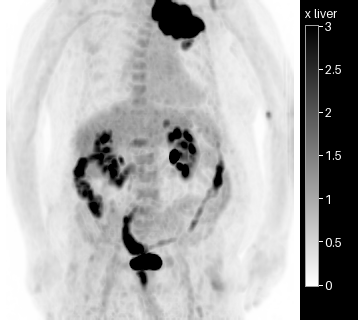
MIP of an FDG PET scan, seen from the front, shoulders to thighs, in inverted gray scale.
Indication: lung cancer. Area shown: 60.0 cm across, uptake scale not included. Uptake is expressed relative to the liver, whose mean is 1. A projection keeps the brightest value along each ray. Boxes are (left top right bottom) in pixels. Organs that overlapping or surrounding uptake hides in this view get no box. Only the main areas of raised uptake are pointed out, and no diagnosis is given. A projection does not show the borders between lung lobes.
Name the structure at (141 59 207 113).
Heart, peak uptake 1.1 times the liver's mean.
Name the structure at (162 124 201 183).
Left kidney, peak above 3 times the liver's mean, the top of the scale.
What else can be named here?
Spleen: (173 107 220 150); projected value about 0.9 x the liver's mean
Right kidney: (89 127 123 183); peak above 3 times the liver's mean, the top of the scale
Urinary bladder: (126 239 163 285); peak above 3 times the liver's mean, the top of the scale
Increased uptake in the chest, left of the midline covers (150 0 206 40) (peak above 3 times the liver's mean, the top of the scale). Focal uptake in the left lung field, in or next to the left upper lobe, at (181 39 194 50): peak uptake 2.6 times the liver's mean.
Further areas of uptake project over the abdomen or pelvis at (73 153 102 218), (121 212 134 248), (212 162 224 190), (109 168 129 188) and (141 249 148 254); brightest of these: peak above 3 times the liver's mean, the top of the scale.